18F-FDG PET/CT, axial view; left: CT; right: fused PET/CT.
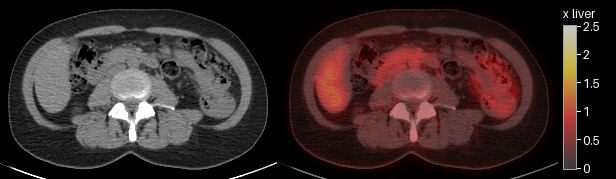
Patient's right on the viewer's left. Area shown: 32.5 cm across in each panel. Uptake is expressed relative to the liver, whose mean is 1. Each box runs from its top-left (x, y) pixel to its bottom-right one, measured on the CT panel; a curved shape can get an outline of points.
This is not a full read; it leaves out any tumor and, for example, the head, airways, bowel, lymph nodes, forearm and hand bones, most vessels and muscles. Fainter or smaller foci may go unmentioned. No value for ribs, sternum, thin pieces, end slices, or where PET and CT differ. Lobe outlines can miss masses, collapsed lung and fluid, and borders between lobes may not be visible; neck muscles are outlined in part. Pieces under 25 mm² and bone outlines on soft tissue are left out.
The slice passes through the abdomen.
Gallbladder at (71, 42) to (75, 47). The liver is at (34, 44) to (70, 111), mean uptake on this slice 0.9 times the whole liver's mean. The aorta is at (128, 58) to (138, 68). IVC: (108, 65) to (122, 73). Left paraspinal muscles, (139, 112) to (188, 148), about 0.3 x liver. Right paraspinal muscles, (78, 115) to (126, 147), about 0.3 x liver. Left psoas muscle (152, 78) to (176, 104): about 0.3 x liver. The right psoas muscle is at (89, 79) to (109, 105), about 0.4 x liver. Vertebrae (parts of two levels): (139, 102) to (154, 115) and (109, 103) to (123, 116) and (163, 106) to (173, 109) and (136, 108) to (147, 120) and (116, 109) to (126, 119) and (129, 122) to (135, 140).